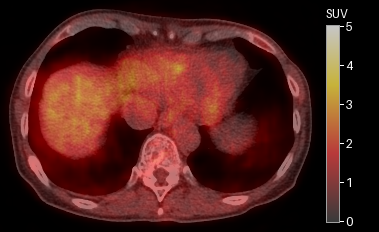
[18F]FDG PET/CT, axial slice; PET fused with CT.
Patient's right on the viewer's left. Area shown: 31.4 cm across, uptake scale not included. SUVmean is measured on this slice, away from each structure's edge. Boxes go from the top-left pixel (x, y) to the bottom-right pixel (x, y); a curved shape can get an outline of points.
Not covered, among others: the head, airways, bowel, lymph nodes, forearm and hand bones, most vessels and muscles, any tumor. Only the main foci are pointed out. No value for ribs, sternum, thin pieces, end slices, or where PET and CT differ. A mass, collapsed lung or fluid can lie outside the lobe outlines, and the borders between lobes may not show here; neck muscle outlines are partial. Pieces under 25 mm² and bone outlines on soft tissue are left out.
Level of the lung bases and upper abdomen.
Anatomy and uptake:
Liver: (41, 68) to (109, 150); SUVmean 2.4
Left lower lobe: (189, 64) to (293, 192); SUVmean 0.4
Right lower lobe: outline (50, 56) (79, 58) (79, 61) (50, 72) (40, 88) (37, 123) (40, 135) (50, 148) (73, 159) (94, 155) (106, 144) (114, 115) (123, 119) (132, 130) (148, 130) (140, 142) (128, 178) (114, 191) (100, 195) (69, 191) (50, 180) (30, 146) (29, 111) (33, 87) (44, 59); SUVmean 0.8
Right middle lobe: (47, 27) to (131, 64); SUVmean 0.2
Left upper lobe: (235, 38) to (277, 69)
Spleen: (220, 131) to (240, 144)
Myocardium: (189, 50) to (246, 117); SUVmean 1.7
Left ventricle: (217, 59) to (237, 86)
Right ventricle: (140, 50) to (220, 100); SUVmean 1.9
Aorta: (174, 119) to (200, 152); SUVmean 1.3
Inferior vena cava: (123, 98) to (156, 129); SUVmean 1.6
Left deep back muscles: (166, 188) to (219, 214); SUVmean 1.0
Right deep back muscles: (110, 188) to (156, 212); SUVmean 1.1
Vertebrae (parts of two levels): (138, 135) to (180, 181) and (144, 181) to (177, 200); SUVmean 1.5
Right ribs: (53, 25) to (74, 44) and (26, 73) to (36, 97) and (21, 113) to (28, 138) and (29, 158) to (49, 186) and (129, 167) to (140, 184) and (73, 199) to (97, 207)
Left ribs: (248, 33) to (274, 52) and (287, 76) to (297, 97) and (294, 111) to (299, 132) and (275, 155) to (291, 180) and (182, 167) to (190, 178) and (223, 196) to (246, 204)